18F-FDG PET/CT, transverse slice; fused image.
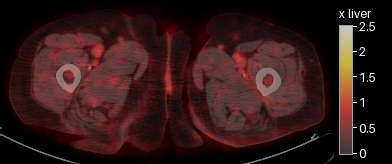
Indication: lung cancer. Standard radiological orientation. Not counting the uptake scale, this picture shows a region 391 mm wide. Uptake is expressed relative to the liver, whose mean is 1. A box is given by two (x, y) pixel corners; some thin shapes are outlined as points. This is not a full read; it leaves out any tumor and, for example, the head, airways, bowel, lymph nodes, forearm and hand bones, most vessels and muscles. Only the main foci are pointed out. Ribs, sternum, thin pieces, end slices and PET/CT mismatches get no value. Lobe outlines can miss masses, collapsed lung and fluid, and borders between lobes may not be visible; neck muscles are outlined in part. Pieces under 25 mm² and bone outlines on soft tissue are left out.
Upper thighs.
Right gluteus maximus at (69, 115)-(97, 132). The left femur is at (256, 67)-(280, 95), mean uptake 0.4 times the liver's. Right femur (56, 63)-(80, 91): mean uptake 0.4 times the liver's.